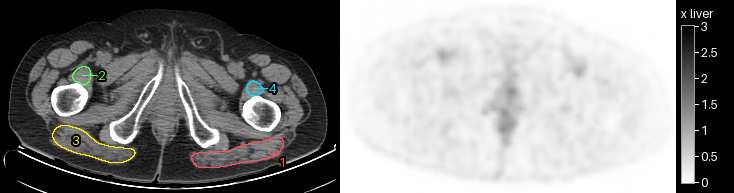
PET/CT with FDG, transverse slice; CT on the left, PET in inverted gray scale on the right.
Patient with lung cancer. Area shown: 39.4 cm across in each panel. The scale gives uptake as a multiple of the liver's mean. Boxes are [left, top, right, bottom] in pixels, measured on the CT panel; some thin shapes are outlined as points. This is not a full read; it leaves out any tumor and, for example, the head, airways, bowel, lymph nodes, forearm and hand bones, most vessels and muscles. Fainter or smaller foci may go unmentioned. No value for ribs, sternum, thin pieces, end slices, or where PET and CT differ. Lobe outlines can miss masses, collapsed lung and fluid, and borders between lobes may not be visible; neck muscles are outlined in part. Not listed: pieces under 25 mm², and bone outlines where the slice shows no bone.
Pelvis.
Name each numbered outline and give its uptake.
1: left gluteus maximus, mean uptake 0.2 times the liver's
2: right iliopsoas, mean uptake 0.3 times the liver's
3: right gluteus maximus, mean uptake 0.2 times the liver's
4: left iliopsoas
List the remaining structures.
Left inferior pubic (ischiopubic) ramus and ischium: outline 176,70 189,90 199,117 218,132 218,140 214,144 203,147 193,138 175,79; mean uptake 0.2 times the liver's
Right inferior pubic (ischiopubic) ramus and ischium: outline 160,67 160,80 137,119 134,137 127,143 115,141 110,134 110,124 132,110 143,89; mean uptake 0.2 times the liver's
Left femur: [243, 96, 280, 131]; mean uptake 0.2 times the liver's
Right femur: [51, 83, 87, 116]; mean uptake 0.2 times the liver's